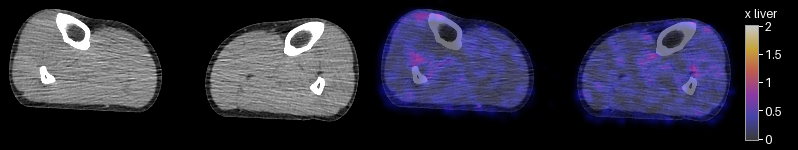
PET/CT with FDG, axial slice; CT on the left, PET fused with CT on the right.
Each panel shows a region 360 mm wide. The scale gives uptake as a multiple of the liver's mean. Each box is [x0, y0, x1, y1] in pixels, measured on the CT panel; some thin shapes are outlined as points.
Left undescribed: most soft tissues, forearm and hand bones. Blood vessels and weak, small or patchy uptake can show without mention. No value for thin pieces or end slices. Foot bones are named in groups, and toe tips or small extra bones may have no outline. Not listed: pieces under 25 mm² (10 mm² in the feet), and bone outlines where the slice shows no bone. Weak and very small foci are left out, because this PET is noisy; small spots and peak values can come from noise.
Lower legs.
Anatomy and uptake:
- Left fibula: [310, 77, 324, 94]
- Right fibula: [40, 66, 54, 83]
- Left tibia: [284, 21, 323, 56]; mean uptake 0.1 times the liver's
- Right tibia: [56, 13, 90, 50]; mean uptake 0.1 times the liver's